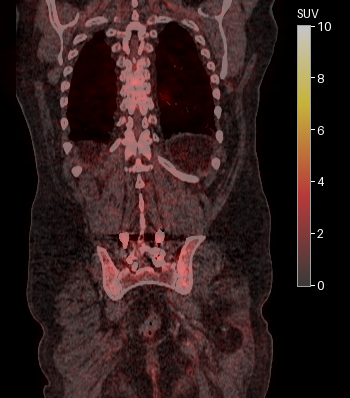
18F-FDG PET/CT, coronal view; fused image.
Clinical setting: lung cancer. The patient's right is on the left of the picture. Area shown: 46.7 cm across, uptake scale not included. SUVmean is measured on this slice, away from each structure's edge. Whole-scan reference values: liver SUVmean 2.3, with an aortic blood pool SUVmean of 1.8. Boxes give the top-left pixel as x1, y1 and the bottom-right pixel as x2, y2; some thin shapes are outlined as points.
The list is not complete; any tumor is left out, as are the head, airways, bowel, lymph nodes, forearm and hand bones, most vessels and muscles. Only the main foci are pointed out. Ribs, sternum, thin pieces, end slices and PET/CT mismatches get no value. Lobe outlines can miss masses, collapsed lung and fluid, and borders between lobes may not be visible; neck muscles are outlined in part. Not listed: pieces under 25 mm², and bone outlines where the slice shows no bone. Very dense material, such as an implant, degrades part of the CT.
The plane lies in the back part of the trunk.
[{"structure": "left lower lobe", "location": "x1=155 y1=28 x2=214 y2=138", "uptake": "SUVmean 0.6, well below the liver"}, {"structure": "right lower lobe", "location": "x1=67 y1=38 x2=115 y2=142", "uptake": "SUVmean 0.6, well below the liver"}, {"structure": "left upper lobe", "location": "x1=164 y1=23 x2=189 y2=35"}, {"structure": "right upper lobe", "location": "x1=93 y1=32 x2=104 y2=42"}, {"structure": "left deep back muscles", "location": "x1=145 y1=161 x2=186 y2=236 and x1=138 y1=0 x2=158 y2=20", "uptake": "SUVmean 0.9"}, {"structure": "right deep back muscles", "location": "x1=84 y1=152 x2=137 y2=252 and x1=108 y1=0 x2=132 y2=27", "uptake": "SUVmean 0.8"}, {"structure": "left gluteus maximus", "location": "x1=220 y1=300 x2=250 y2=397", "uptake": "SUVmean 0.7"}, {"structure": "right gluteus maximus", "location": "x1=56 y1=274 x2=113 y2=397", "uptake": "SUVmean 0.6"}, {"structure": "left gluteus medius", "location": "x1=194 y1=242 x2=228 y2=301", "uptake": "SUVmean 0.5"}, {"structure": "right gluteus medius", "location": "x1=89 y1=253 x2=100 y2=281", "uptake": "SUVmean 0.7"}, {"structure": "left ilium", "location": "x1=175 y1=235 x2=205 y2=294", "uptake": "SUVmean 2.1"}, {"structure": "left ischium", "location": "x1=186 y1=342 x2=188 y2=346"}, {"structure": "right ilium", "location": "x1=96 y1=246 x2=119 y2=299", "uptake": "SUVmean 2.1"}, {"structure": "sacrum", "location": "x1=117 y1=253 x2=177 y2=296 and x1=127 y1=257 x2=136 y2=269", "uptake": "SUVmean 1.6"}, {"structure": "left scapula", "location": "outline 223,0 231,1 221,19 226,45 226,72 221,78 224,43 219,24 215,18 207,18 199,14 198,9 205,15 217,15 221,12", "uptake": "SUVmean 0.8"}, {"structure": "right scapula", "location": "outline 45,0 53,0 56,16 60,24 70,23 77,15 74,25 67,25 61,32 61,63 59,63 58,59 60,39 49,20 48,6", "uptake": "SUVmean 1.0"}, {"structure": "vertebrae (parts of 17 levels)", "location": "x1=131 y1=0 x2=136 y2=7 and x1=131 y1=9 x2=138 y2=20 and x1=126 y1=15 x2=156 y2=31 and x1=114 y1=17 x2=119 y2=22 and x1=117 y1=32 x2=130 y2=40 and x1=138 y1=32 x2=146 y2=38 and x1=123 y1=41 x2=129 y2=53 and x1=138 y1=43 x2=142 y2=57 and x1=124 y1=60 x2=132 y2=74 and x1=134 y1=60 x2=144 y2=74 and x1=125 y1=75 x2=145 y2=89 and x1=126 y1=90 x2=146 y2=104 and x1=139 y1=103 x2=146 y2=115 and x1=128 y1=105 x2=135 y2=114 and x1=127 y1=118 x2=132 y2=129 and x1=142 y1=118 x2=146 y2=127 and x1=122 y1=130 x2=135 y2=155 and x1=138 y1=131 x2=150 y2=153 and x1=125 y1=150 x2=128 y2=159 and x1=145 y1=150 x2=150 y2=159 and x1=129 y1=158 x2=146 y2=172 and x1=147 y1=165 x2=151 y2=170 and x1=125 y1=167 x2=127 y2=170 and x1=135 y1=175 x2=144 y2=187 and x1=139 y1=193 x2=143 y2=209 and x1=139 y1=214 x2=144 y2=226 and x1=138 y1=231 x2=143 y2=239 and x1=129 y1=244 x2=158 y2=256", "uptake": "SUVmean 1.7"}, {"structure": "right ribs", "location": "x1=84 y1=17 x2=107 y2=25 and x1=106 y1=28 x2=115 y2=35 and x1=73 y1=34 x2=85 y2=44 and x1=112 y1=43 x2=121 y2=50 and x1=68 y1=51 x2=76 y2=59 and x1=117 y1=56 x2=123 y2=67 and x1=63 y1=68 x2=70 y2=76 and x1=120 y1=69 x2=124 y2=82 and x1=61 y1=83 x2=67 y2=91 and x1=120 y1=86 x2=125 y2=97 and x1=60 y1=98 x2=66 y2=108 and x1=120 y1=99 x2=125 y2=110 and x1=117 y1=116 x2=125 y2=125 and x1=60 y1=118 x2=67 y2=129 and x1=111 y1=139 x2=120 y2=149 and x1=63 y1=143 x2=69 y2=153 and x1=71 y1=167 x2=80 y2=175"}, {"structure": "left ribs", "location": "x1=158 y1=17 x2=168 y2=22 and x1=183 y1=21 x2=197 y2=31 and x1=149 y1=30 x2=155 y2=37 and x1=195 y1=36 x2=204 y2=44 and x1=145 y1=43 x2=151 y2=52 and x1=201 y1=49 x2=209 y2=57 and x1=144 y1=56 x2=149 y2=65 and x1=208 y1=62 x2=214 y2=70 and x1=144 y1=69 x2=149 y2=80 and x1=211 y1=75 x2=218 y2=83 and x1=147 y1=84 x2=149 y2=93 and x1=213 y1=88 x2=219 y2=98 and x1=148 y1=99 x2=152 y2=110 and x1=215 y1=107 x2=220 y2=117 and x1=148 y1=115 x2=155 y2=123 and x1=216 y1=131 x2=222 y2=142 and x1=152 y1=133 x2=157 y2=140 and outline 158,156 168,161 172,165 172,168 178,173 187,176 197,176 197,181 187,181 173,174 170,170 162,166 and x1=213 y1=158 x2=219 y2=168"}]